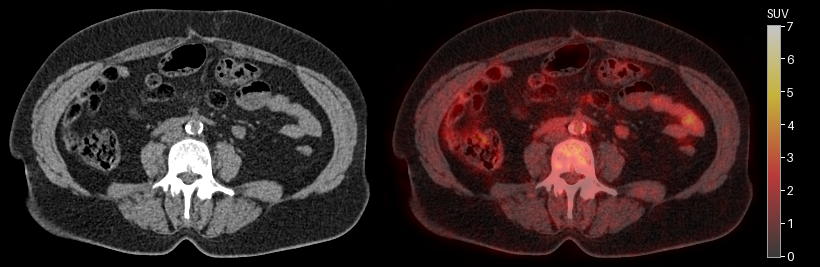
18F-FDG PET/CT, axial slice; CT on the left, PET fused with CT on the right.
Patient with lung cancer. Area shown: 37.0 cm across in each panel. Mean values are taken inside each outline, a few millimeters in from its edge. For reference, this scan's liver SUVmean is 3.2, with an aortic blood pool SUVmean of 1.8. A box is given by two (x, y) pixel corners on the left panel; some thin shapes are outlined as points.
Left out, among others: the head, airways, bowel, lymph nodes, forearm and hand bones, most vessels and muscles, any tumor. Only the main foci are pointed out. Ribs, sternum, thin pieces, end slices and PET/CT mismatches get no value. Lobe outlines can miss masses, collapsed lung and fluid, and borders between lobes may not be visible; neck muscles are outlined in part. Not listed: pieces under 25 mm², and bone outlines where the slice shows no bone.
Abdomen.
Aorta at (186, 120)-(201, 133). IVC at (164, 130)-(180, 140). Left paraspinal muscles, (193, 195)-(255, 234), mean SUV 1.0. Right paraspinal muscles, (122, 194)-(183, 231), mean SUV 0.9. Left psoas muscle, (215, 143)-(238, 179), mean SUV 1.0. Right psoas muscle (141, 143)-(165, 174): mean SUV 1.1. The vertebra is at outline (184, 140) (205, 144) (212, 179) (232, 192) (215, 189) (209, 197) (196, 185) (189, 195) (188, 217) (182, 189) (172, 189) (171, 183) (166, 189) (163, 185) (156, 185) (169, 174) (170, 149), mean SUV 2.7.